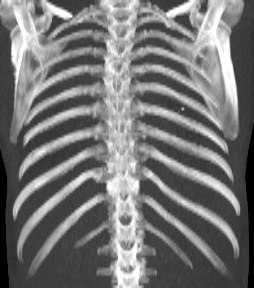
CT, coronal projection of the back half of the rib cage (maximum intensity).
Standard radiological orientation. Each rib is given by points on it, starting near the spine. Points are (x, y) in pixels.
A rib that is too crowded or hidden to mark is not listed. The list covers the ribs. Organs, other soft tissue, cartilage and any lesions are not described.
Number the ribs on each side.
Left 1st rib: (170, 19)
Right 2nd rib: (70, 22) (52, 34)
Left 2nd rib: (150, 18) (191, 35)
Right 3rd rib: (92, 34) (72, 37)
Left 3rd rib: (151, 33) (171, 41)
Right 4th rib: (91, 51) (70, 54)
Left 4th rib: (149, 49) (170, 55)
Right 5th rib: (89, 69) (67, 73) (46, 83)
Left 5th rib: (147, 67) (168, 72) (188, 81)
Right 6th rib: (88, 89) (67, 93) (47, 103)
Left 6th rib: (146, 87) (167, 91) (188, 101)
Right 7th rib: (89, 110) (69, 113) (49, 123)
Left 7th rib: (147, 108) (169, 114) (190, 123)
Right 8th rib: (91, 132) (70, 137) (50, 147)
Left 8th rib: (149, 131) (170, 139) (192, 148)
Right 9th rib: (92, 152) (72, 162) (51, 174)
Left 9th rib: (150, 151) (172, 164) (193, 174)
Right 10th rib: (93, 174) (73, 185) (53, 200)
Left 10th rib: (151, 176) (174, 195) (196, 208)
Right 11th rib: (95, 200) (75, 215) (56, 235)
Left 11th rib: (153, 204) (176, 221) (198, 241)
Right 12th rib: (97, 230) (77, 244)
Left 12th rib: (155, 231) (177, 249)